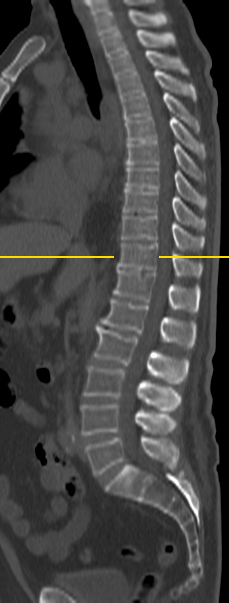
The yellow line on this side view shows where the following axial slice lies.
The slice is at T11.
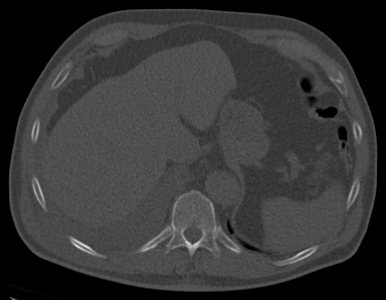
Transverse CT slice, bone window.
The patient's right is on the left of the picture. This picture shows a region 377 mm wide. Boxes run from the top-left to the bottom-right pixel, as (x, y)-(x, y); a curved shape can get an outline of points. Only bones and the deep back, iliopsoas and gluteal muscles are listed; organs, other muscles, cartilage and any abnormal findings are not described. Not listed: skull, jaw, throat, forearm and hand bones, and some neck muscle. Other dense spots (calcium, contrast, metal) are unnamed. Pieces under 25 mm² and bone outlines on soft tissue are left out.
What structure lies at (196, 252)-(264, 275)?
Left deep back muscles.
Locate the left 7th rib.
At (329, 72)-(345, 92).
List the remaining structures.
Left 11th rib: (218, 228)-(242, 252)
Right 7th rib: (52, 64)-(70, 86)
Right 11th rib: (137, 226)-(170, 251)
Right 9th rib: (32, 176)-(45, 209)
Left 8th rib: (353, 119)-(361, 140)
Right 8th rib: (31, 118)-(39, 140)
Left 10th rib: (274, 246)-(318, 265)
T11 vertebra: (166, 190)-(219, 255)
Left 9th rib: (348, 178)-(359, 208)
Right deep back muscles: (129, 249)-(187, 272)
Right 10th rib: (68, 236)-(102, 255)